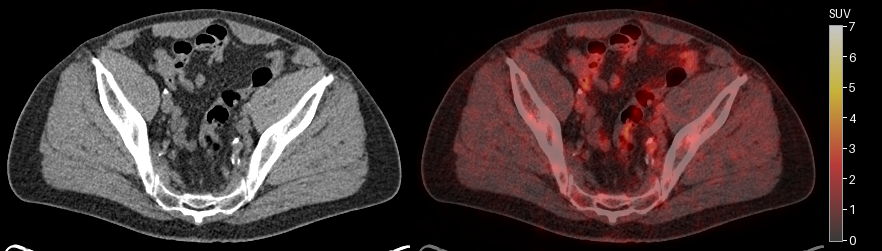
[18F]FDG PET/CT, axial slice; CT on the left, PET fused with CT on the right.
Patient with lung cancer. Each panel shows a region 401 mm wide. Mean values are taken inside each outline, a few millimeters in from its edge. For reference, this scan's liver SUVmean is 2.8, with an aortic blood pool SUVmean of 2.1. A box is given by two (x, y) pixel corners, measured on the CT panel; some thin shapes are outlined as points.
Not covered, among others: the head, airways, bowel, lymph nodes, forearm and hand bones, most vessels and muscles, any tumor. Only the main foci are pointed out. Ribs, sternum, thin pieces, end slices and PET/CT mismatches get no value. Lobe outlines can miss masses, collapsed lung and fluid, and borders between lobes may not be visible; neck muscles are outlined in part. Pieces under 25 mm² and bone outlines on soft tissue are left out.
Pelvis.
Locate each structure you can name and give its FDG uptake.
Anatomy and uptake:
- Left iliac artery: (243, 104)-(248, 113)
- Right iliac artery: (163, 88)-(170, 98)
- Left iliac vein: (237, 116)-(250, 133)
- Right iliac vein: (161, 99)-(171, 112)
- Left gluteus maximus: outline (354, 168) (361, 170) (362, 178) (359, 186) (350, 192) (281, 207) (256, 220) (248, 221) (241, 215) (246, 208) (283, 185); SUVmean 0.6
- Right gluteus maximus: outline (48, 148) (74, 161) (117, 174) (144, 191) (156, 205) (157, 212) (148, 215) (97, 193) (54, 183) (44, 170) (44, 153); SUVmean 0.7
- Left gluteus medius: (274, 91)-(361, 180); SUVmean 1.1
- Right gluteus medius: (48, 70)-(127, 167); SUVmean 0.8
- Left gluteus minimus: outline (331, 85) (341, 88) (341, 96) (324, 126) (291, 149) (289, 142) (314, 118) (323, 91); SUVmean 1.0
- Right gluteus minimus: outline (81, 65) (90, 67) (97, 101) (116, 128) (120, 143) (104, 135) (86, 112) (80, 86); SUVmean 1.0
- Left iliopsoas: (249, 68)-(321, 127); SUVmean 0.9
- Right iliopsoas: (101, 51)-(157, 115); SUVmean 0.8
- Left ilium: outline (329, 74) (333, 78) (322, 90) (311, 120) (282, 148) (249, 198) (246, 186) (249, 164) (261, 134); SUVmean 1.3
- Right ilium: outline (94, 59) (113, 76) (120, 92) (144, 119) (153, 171) (151, 186) (146, 187) (135, 157) (104, 112); SUVmean 1.2
- Sacrum: (154, 176)-(247, 221); SUVmean 1.2